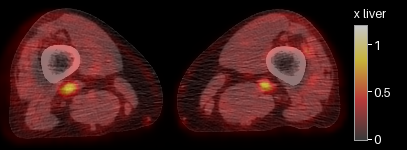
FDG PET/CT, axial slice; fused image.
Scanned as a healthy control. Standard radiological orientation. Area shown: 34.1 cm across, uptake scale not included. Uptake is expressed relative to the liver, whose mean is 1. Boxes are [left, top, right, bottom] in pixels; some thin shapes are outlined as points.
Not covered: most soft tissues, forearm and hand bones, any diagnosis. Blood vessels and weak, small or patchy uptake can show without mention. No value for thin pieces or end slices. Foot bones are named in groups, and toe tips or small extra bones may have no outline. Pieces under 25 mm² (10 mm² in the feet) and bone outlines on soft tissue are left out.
Thighs.
Anatomy and uptake:
- Left femur: [266, 46, 305, 85]; mean uptake 0.1 times the liver's
- Right femur: [41, 45, 80, 83]; mean uptake 0.1 times the liver's